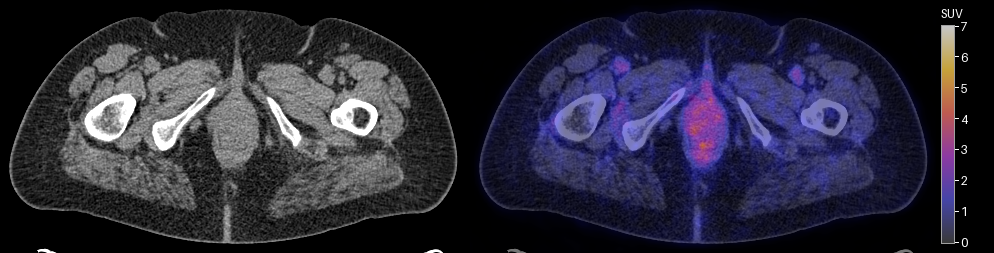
PET/CT with FDG, transverse slice; CT on the left, PET fused with CT on the right.
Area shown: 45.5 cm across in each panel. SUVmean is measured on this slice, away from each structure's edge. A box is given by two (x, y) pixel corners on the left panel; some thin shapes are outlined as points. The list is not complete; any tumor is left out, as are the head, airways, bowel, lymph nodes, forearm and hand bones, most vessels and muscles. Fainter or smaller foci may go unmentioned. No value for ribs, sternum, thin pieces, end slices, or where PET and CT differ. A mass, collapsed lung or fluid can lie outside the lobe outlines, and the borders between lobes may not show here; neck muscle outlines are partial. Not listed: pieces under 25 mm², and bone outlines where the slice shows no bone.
Pelvis.
On this slice:
Left gluteus maximus: (273, 153)-(395, 214); SUVmean about 0.7
Right gluteus maximus: (66, 142)-(192, 206); SUVmean about 0.6
Right iliopsoas: (119, 72)-(142, 92); SUVmean about 1.1
Left inferior pubic (ischiopubic) ramus and ischium: outline (268, 96) (298, 130) (301, 140) (296, 146) (280, 129) (279, 122) (266, 101); SUVmean about 1.0
Right inferior pubic (ischiopubic) ramus and ischium: outline (209, 89) (215, 89) (210, 100) (182, 125) (172, 146) (160, 149) (152, 135) (152, 125) (181, 115); SUVmean about 1.1
Left femur: (331, 98)-(377, 135); SUVmean about 0.9
Right femur: (85, 93)-(135, 140); SUVmean about 0.8